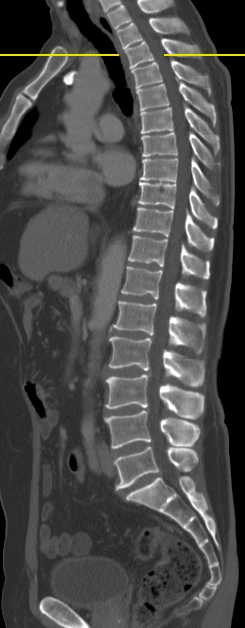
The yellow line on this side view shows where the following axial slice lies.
The line crosses the T3 vertebral body.
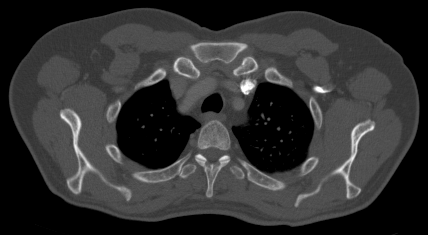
Axial CT, bone window.
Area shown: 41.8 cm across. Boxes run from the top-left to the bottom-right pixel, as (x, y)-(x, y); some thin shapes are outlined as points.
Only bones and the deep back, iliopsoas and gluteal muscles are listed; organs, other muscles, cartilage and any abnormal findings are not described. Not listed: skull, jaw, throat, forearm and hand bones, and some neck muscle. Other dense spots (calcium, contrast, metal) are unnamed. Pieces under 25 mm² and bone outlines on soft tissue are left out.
| Structure | Location |
|---|---|
| T3 vertebra | (198, 120)-(229, 148) and outline (195, 159) (205, 160) (207, 166) (217, 166) (223, 160) (228, 160) (215, 176) (211, 196) (206, 195) (207, 176) (204, 168) |
| part of T4 | (180, 163)-(195, 178) and (230, 166)-(243, 178) and (195, 154)-(205, 159) and (220, 156)-(229, 161) |
| left 1st rib | (266, 68)-(291, 85) |
| left 2nd rib | (309, 99)-(322, 127) |
| left 3rd rib | (300, 157)-(317, 175) |
| left 4th rib | outline (241, 161) (282, 182) (282, 189) (269, 189) (250, 180) |
| right 1st rib | (135, 69)-(165, 88) |
| right 2nd rib | (107, 100)-(120, 121) |
| right 3rd rib | (106, 145)-(120, 162) |
| right 4th rib | (133, 157)-(187, 182) |
| sternum | (189, 42)-(247, 63) |
| left clavicle | (233, 55)-(259, 77) |
| right clavicle | (171, 55)-(199, 79) |
| left scapula | outline (365, 119) (373, 121) (374, 128) (359, 141) (350, 169) (350, 179) (360, 188) (359, 192) (348, 198) (345, 183) (336, 174) (323, 181) (317, 193) (297, 204) (299, 194) (313, 191) (321, 179) (349, 155) (351, 130) |
| right scapula | outline (68, 107) (73, 108) (81, 120) (79, 146) (110, 183) (131, 190) (128, 198) (92, 172) (85, 175) (79, 192) (69, 188) (67, 179) (76, 171) (77, 160) (71, 129) (60, 117) (61, 110) |
| left deep back muscles | (216, 169)-(245, 193) |
| right deep back muscles | (176, 169)-(205, 193) |